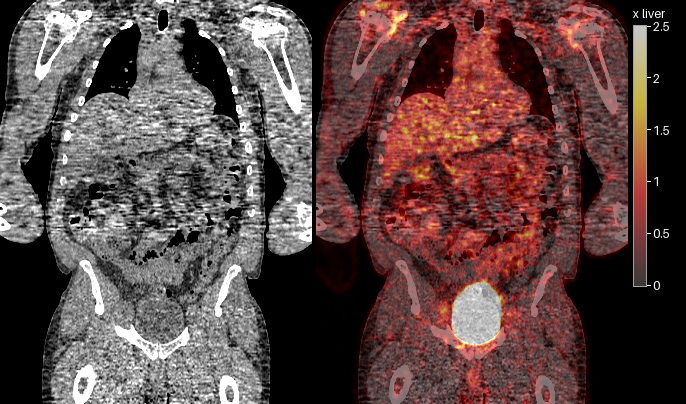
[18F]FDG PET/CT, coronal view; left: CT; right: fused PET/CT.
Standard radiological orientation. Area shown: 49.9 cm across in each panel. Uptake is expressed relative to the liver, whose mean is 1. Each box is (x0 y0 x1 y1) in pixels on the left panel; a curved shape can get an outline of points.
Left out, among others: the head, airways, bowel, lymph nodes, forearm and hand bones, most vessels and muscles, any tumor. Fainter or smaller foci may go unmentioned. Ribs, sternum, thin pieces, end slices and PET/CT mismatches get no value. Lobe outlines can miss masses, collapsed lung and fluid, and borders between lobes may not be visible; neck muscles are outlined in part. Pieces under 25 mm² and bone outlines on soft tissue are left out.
The plane lies in the middle of the trunk.
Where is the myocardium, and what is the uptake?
Outline 188,81 201,83 211,92 213,97 213,107 210,115 203,122 196,125 173,122 166,113 166,105 170,112 180,119 198,119 204,113 207,104 206,95 198,87 183,85; mean uptake 0.6 times the liver's.
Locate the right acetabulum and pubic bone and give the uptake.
Outline 116,323 119,323 122,328 133,326 143,340 147,343 156,344 156,358 150,359 134,343 117,336 113,327; mean uptake 0.8 times the liver's.
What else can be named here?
Liver: (67 94 187 189); mean uptake on this slice 1.0 times the whole liver's mean
Left clavicle: (252 6 262 11)
Left gluteus medius: (229 283 253 328); mean uptake 0.3 times the liver's
Stomach: (196 127 220 150); mean uptake 0.7 times the liver's
Aorta: (147 42 179 63) and (154 86 162 96) and (165 228 170 236); mean uptake 1.0 times the liver's
Left external iliac or femoral vein: (186 310 195 322)
Pancreas: outline 179,149 184,149 185,159 171,166 161,166 145,188 135,185 135,170 138,169 140,164 151,161 162,164 168,157 169,152 178,151; mean uptake 0.8 times the liver's
Right middle lobe: (85 73 134 101); mean uptake 0.3 times the liver's
Left iliac artery: (188 304 195 312)
Right gluteus medius: (61 280 81 322); mean uptake 0.3 times the liver's
Right iliac artery: (124 300 131 308)
Right gluteus minimus: (82 272 93 314); mean uptake 0.3 times the liver's
Urinary bladder: (135 302 182 342); peak above 2.5 times the liver's mean, the top of the scale
Vertebra: (155 0 160 2)
Right atrium: (129 81 164 119); mean uptake 0.8 times the liver's
Left femur: (219 375 238 403); mean uptake 0.3 times the liver's
Left upper lobe: (183 20 235 119); mean uptake 0.2 times the liver's
Left ilium: outline 233,263 240,266 240,270 229,280 225,296 219,304 220,315 216,317 214,315 214,306 220,295 227,272; mean uptake 0.5 times the liver's
Left iliopsoas: (196 275 226 368); mean uptake 0.3 times the liver's
Left ribs: (199 31 209 37) and (218 48 224 55) and (227 67 231 75) and (232 86 236 93) and (236 105 240 112) and (240 121 245 131) and (246 142 250 151) and (247 165 250 173) and (247 186 252 194) and (249 209 253 216)
Right iliopsoas: (96 271 123 320) and (91 343 102 362); mean uptake 0.3 times the liver's
Left common iliac artery: (157 246 160 251)
Left ventricle: (165 86 206 119); mean uptake 0.8 times the liver's
Right external iliac or femoral vein: (124 307 132 320)
Right humerus: (35 9 76 80); mean uptake 0.5 times the liver's
Left gluteus minimus: (224 284 237 315); mean uptake 0.2 times the liver's
Left humerus: (253 19 300 113); mean uptake 0.4 times the liver's
Left atrium: (171 82 180 91)
Right femur: (73 364 95 403); mean uptake 0.3 times the liver's
Right ribs: (120 22 131 30) and (103 40 109 46) and (93 61 97 68) and (86 79 91 85) and (79 97 83 104) and (71 113 76 120) and (65 130 69 140) and (63 155 65 163) and (60 177 64 183)
Right scapula: (70 9 90 31) and (48 0 64 9); mean uptake 1.1 times the liver's outside the focus
Left lower lobe: (234 119 237 123)
Inferior vena cava: (143 230 153 238)
Left scapula: (241 16 262 39) and (267 7 283 19); mean uptake 0.6 times the liver's
Right upper lobe: (96 26 139 75); mean uptake 0.2 times the liver's
Right common iliac artery: (136 231 164 251); mean uptake 0.9 times the liver's
Pulmonary artery: (155 56 181 74); mean uptake 0.8 times the liver's
Left pubic bone: outline 185,326 187,326 187,331 190,334 187,342 174,349 165,359 160,359 159,344 165,344 177,338; mean uptake 0.9 times the liver's
Right ilium: outline 82,259 86,259 90,263 93,276 98,285 103,306 103,312 100,315 94,309 96,299 93,295 90,277 80,265; mean uptake 0.3 times the liver's
Gallbladder: (81 154 115 176); mean uptake 0.7 times the liver's
On PET there is increased uptake at (136 281 184 343), in or next to the urinary bladder (peak above 2.5 times the liver's mean, the top of the scale). The bladder's uptake reaches beyond its CT outline.
There is a focus of increased uptake at the edge of the right scapula (peak uptake 2.3 times the liver's mean), at (76 25 79 33). A focus of increased uptake lies at the level of the lower neck, 17 cm right of the midline, next to the right scapula, at (60 3 70 8); peak uptake 1.7 times the liver's mean.